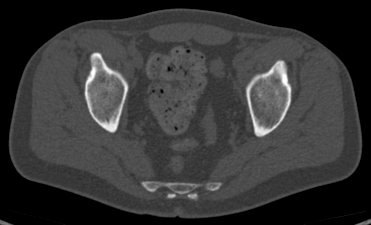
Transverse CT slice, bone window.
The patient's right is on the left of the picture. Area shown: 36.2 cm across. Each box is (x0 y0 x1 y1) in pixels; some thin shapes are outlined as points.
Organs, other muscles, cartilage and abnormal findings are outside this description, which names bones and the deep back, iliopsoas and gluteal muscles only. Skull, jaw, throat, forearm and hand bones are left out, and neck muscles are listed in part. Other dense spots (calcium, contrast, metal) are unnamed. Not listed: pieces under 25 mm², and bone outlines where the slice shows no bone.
Pelvic level.
[{"structure": "left ilium and acetabulum", "location": "(245 60 290 136)"}, {"structure": "right ilium and acetabulum", "location": "(84 53 127 132)"}, {"structure": "sacrum", "location": "(142 182 200 198) and (205 182 221 190)"}, {"structure": "left gluteus maximus", "location": "outline 333,129 340,129 340,149 334,156 282,170 244,192 227,192 227,186 239,174 273,148"}, {"structure": "right gluteus maximus", "location": "outline 36,111 68,136 115,157 138,183 140,192 127,192 103,176 75,165 51,161 37,153 31,139 31,120"}, {"structure": "left gluteus medius", "location": "(282 65 340 141)"}, {"structure": "right gluteus medius", "location": "(33 56 69 125)"}, {"structure": "left gluteus minimus", "location": "(284 63 314 127)"}, {"structure": "right gluteus minimus", "location": "(59 56 90 119)"}, {"structure": "left iliopsoas", "location": "(239 39 298 78)"}, {"structure": "right iliopsoas", "location": "(81 31 130 73)"}]